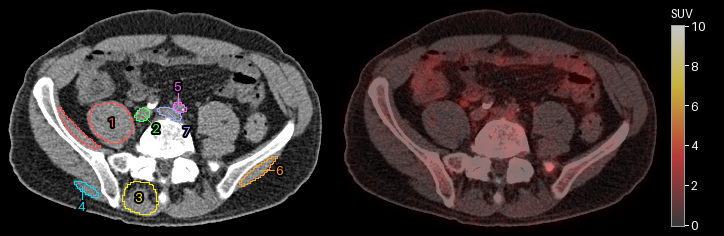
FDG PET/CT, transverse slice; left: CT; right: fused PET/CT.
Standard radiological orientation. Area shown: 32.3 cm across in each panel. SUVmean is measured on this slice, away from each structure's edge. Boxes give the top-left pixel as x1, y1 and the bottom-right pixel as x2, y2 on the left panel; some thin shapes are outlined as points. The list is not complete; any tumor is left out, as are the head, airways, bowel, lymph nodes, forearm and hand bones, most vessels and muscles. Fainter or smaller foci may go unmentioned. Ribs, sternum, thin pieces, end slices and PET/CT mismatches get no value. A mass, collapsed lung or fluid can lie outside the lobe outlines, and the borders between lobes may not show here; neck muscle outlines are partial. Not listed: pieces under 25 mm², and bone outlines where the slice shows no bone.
The slice passes through the pelvis.
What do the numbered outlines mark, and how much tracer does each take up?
1: right psoas and iliacus, mean SUV 0.6
2: right iliac vein
3: right paraspinal muscles, mean SUV 0.5
4: right gluteus maximus
5: left iliac artery
6: left gluteus medius
7: left iliac vein
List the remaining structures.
Right iliac artery: x1=147 y1=96 x2=158 y2=109
Left paraspinal muscles: x1=170 y1=185 x2=213 y2=215; mean SUV 0.6
Right gluteus medius: outline 31,104 55,134 92,168 98,183 91,184 71,174 40,147 31,129 28,112; mean SUV 0.6
Left psoas muscle: x1=197 y1=102 x2=235 y2=154; mean SUV 0.6
Left iliac bone: outline 289,121 294,124 290,139 246,171 230,196 221,199 217,186 228,167 247,160 268,146; mean SUV 1.2
Right iliac bone: outline 42,77 52,78 53,105 68,134 86,149 104,157 118,184 118,205 109,203 94,169 57,133 40,110 34,86; mean SUV 1.1
Sacrum: x1=108 y1=154 x2=153 y2=174 and x1=209 y1=163 x2=217 y2=171; mean SUV 1.0
Vertebra: x1=137 y1=120 x2=193 y2=157 and x1=172 y1=166 x2=193 y2=182 and x1=137 y1=169 x2=151 y2=180; mean SUV 1.3